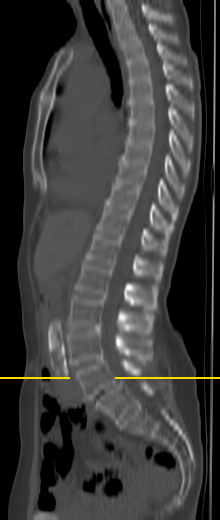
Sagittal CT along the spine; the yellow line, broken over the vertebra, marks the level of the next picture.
The line runs through the body of L4.
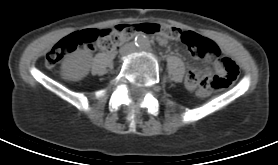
Transverse CT slice, soft-tissue window.
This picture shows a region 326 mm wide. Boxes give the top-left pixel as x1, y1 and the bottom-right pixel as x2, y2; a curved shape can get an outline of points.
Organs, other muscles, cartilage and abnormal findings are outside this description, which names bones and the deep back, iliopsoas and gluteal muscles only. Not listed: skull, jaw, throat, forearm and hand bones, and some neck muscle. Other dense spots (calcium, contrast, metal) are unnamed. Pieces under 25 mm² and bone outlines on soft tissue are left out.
L4 vertebra: x1=116 y1=52 x2=158 y2=85 and x1=115 y1=89 x2=128 y2=109 and x1=142 y1=100 x2=151 y2=112. Part of L5 at x1=145 y1=94 x2=158 y2=114 and x1=96 y1=91 x2=105 y2=98. Left ilium at outline 245,77 249,78 249,84 243,93 198,119 184,121 183,117 188,111 200,108 223,95. Right ilium at outline 32,67 69,91 82,94 87,101 87,110 79,109 43,85 32,75. The left deep back muscles are at x1=138 y1=112 x2=179 y2=135. Right deep back muscles at x1=89 y1=101 x2=126 y2=132. The left psoas is at x1=166 y1=56 x2=184 y2=81. The right psoas is at x1=91 y1=52 x2=113 y2=74.